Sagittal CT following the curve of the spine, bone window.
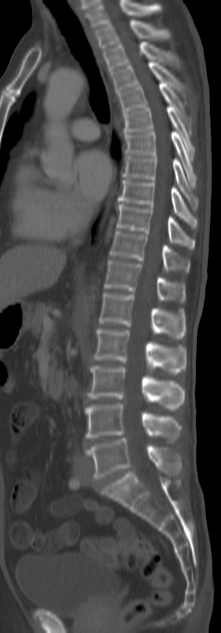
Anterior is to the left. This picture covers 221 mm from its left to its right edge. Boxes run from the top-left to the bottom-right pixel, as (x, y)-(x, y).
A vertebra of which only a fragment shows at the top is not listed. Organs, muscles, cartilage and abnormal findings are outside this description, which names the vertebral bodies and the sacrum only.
T1 at (89, 8)-(108, 24). T2 at (97, 27)-(116, 46). T3: (104, 48)-(127, 65). T4 at (113, 69)-(136, 89). T5 at (119, 88)-(146, 110). T6 at (125, 111)-(152, 131). T7: (127, 134)-(154, 155). The T8 vertebra is at (125, 159)-(155, 179). T9 at (122, 183)-(154, 203). The T10 vertebra is at (117, 207)-(152, 230). The T11 vertebra is at (111, 234)-(146, 259). The T12 vertebra is at (106, 264)-(139, 290). The L1 vertebra is at (100, 294)-(132, 323). L2 at (97, 330)-(127, 359). The L3 vertebra is at (91, 366)-(124, 396). L4 at (88, 405)-(122, 436). L5: (91, 439)-(129, 476). Sacrum and coccyx at (101, 471)-(195, 623).